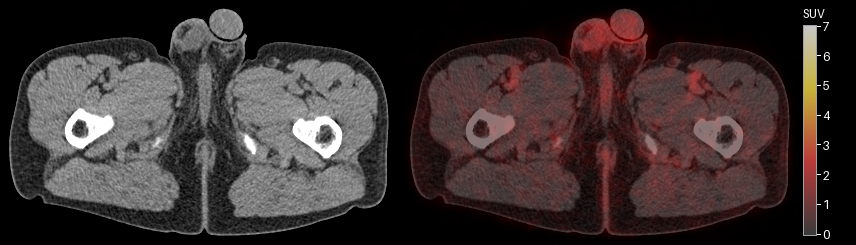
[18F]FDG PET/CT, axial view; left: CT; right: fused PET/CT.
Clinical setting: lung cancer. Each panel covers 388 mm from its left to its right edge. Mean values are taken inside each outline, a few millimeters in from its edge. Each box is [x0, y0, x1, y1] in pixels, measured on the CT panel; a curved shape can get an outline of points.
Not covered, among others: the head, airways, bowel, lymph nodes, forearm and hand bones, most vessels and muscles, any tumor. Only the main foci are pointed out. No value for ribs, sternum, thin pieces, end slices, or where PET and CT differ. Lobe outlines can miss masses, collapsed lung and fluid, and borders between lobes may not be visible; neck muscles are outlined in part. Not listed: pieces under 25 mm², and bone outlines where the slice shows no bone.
Pelvic level.
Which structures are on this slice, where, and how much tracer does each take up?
[{"structure": "left gluteus maximus", "location": "[234, 167, 359, 214]", "uptake": "SUVmean 0.6"}, {"structure": "right gluteus maximus", "location": "[52, 159, 176, 208]", "uptake": "SUVmean 0.5"}, {"structure": "left ischium", "location": "[243, 135, 256, 154]"}, {"structure": "left femur", "location": "[293, 116, 341, 157]", "uptake": "SUVmean 0.5"}, {"structure": "right femur", "location": "[65, 108, 113, 147]", "uptake": "SUVmean 0.6"}]